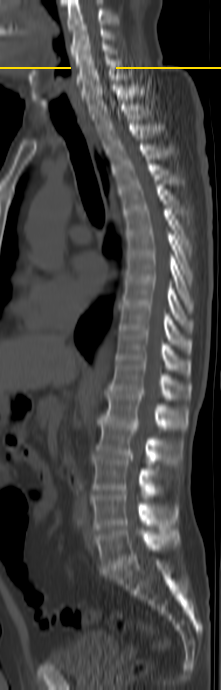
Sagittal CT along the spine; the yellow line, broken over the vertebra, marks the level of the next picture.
The line runs through the body of C5.
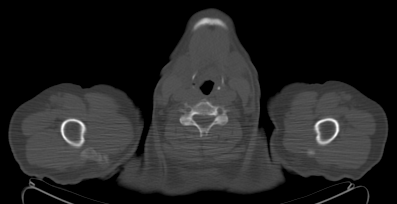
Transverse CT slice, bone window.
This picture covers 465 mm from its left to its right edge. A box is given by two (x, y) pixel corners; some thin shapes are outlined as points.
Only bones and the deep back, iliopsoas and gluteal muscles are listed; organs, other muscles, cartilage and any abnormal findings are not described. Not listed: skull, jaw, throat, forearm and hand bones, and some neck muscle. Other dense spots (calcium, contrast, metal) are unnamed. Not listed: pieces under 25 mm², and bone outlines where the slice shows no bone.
C5 vertebra: (179, 101)-(228, 139). The left humerus is at (314, 116)-(339, 144). Right humerus: (60, 117)-(85, 147).